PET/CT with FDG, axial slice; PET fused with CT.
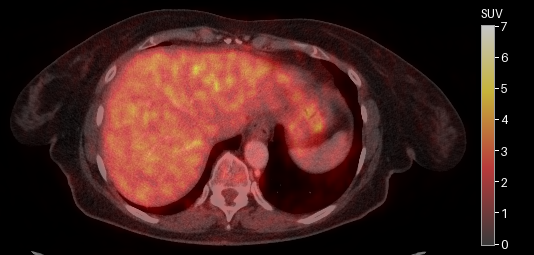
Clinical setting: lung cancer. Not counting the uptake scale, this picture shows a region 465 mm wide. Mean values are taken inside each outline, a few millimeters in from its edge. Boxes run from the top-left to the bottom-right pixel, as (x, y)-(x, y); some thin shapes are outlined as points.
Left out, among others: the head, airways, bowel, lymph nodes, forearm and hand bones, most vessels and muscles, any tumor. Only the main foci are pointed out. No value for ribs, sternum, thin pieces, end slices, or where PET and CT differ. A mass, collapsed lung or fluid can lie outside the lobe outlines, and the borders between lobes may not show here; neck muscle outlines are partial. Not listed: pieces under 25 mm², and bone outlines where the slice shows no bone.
Lower chest and upper abdomen.
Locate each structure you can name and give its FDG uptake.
| Structure | Location | Uptake |
|---|---|---|
| liver | (102, 48)-(281, 205) | SUVmean about 2.9 |
| left lower lobe | outline (353, 85) (353, 91) (357, 91) (361, 130) (360, 154) (349, 184) (332, 202) (315, 210) (293, 213) (268, 201) (261, 190) (261, 179) (270, 161) (268, 145) (274, 139) (276, 126) (284, 129) (287, 153) (302, 171) (323, 174) (337, 168) (348, 156) (353, 145) (354, 115) (344, 95) (345, 90) | SUVmean about 0.6 |
| right lower lobe | outline (237, 135) (240, 135) (238, 145) (224, 148) (216, 155) (200, 194) (189, 205) (175, 213) (148, 211) (148, 208) (160, 208) (183, 199) (201, 179) (211, 149) and (136, 206)-(146, 210) | - |
| left upper lobe | outline (325, 62) (332, 63) (353, 83) (344, 90) (344, 94) (334, 82) (336, 77) (325, 65) | - |
| spleen | (291, 132)-(347, 171) | SUVmean about 1.5 |
| stomach | (282, 94)-(332, 142) | SUVmean about 2.8 |
| right ventricle | (281, 69)-(301, 82) | - |
| aorta | (245, 140)-(267, 168) | SUVmean about 1.9 |
| inferior vena cava | (208, 125)-(221, 136) | - |
| left deep back muscles | (234, 208)-(286, 230) | SUVmean about 1.1 |
| right deep back muscles | (173, 208)-(223, 228) | SUVmean about 1.1 |
| vertebrae (parts of two levels) | (210, 154)-(249, 202) and (211, 200)-(247, 221) | SUVmean about 1.9 |
| right ribs | (139, 37)-(155, 48) and (105, 68)-(115, 82) and (97, 106)-(103, 125) and (97, 155)-(106, 181) and (198, 186)-(208, 203) and (127, 206)-(158, 222) | - |
| left ribs | (311, 46)-(327, 59) and (348, 71)-(360, 85) and (361, 106)-(366, 122) and (356, 148)-(364, 174) and (250, 183)-(271, 209) and (297, 206)-(333, 224) | - |